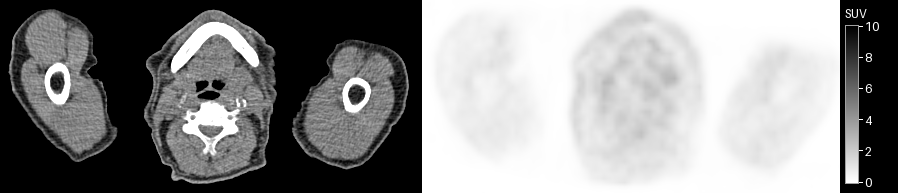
18F-FDG PET/CT, axial slice; left: CT; right: PET, darker meaning more uptake.
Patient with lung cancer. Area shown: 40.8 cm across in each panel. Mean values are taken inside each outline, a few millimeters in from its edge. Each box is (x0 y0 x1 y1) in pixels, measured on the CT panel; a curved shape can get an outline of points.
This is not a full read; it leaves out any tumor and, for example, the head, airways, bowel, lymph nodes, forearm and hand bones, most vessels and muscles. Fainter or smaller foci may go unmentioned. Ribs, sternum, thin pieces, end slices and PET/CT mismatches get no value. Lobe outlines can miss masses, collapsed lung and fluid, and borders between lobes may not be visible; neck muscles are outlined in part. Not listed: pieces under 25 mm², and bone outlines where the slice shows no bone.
Level of the middle cervical spine.
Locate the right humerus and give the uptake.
At (45 62 69 105); SUVmean about 0.6.
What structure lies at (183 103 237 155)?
Cervical vertebra, SUVmean about 1.7.
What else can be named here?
Left humerus: (343 77 370 113); SUVmean about 0.7